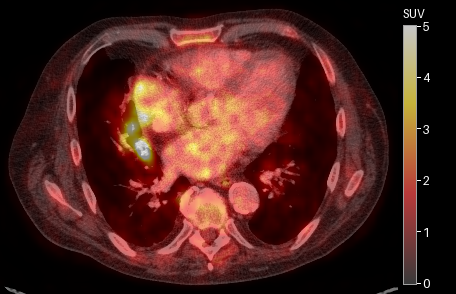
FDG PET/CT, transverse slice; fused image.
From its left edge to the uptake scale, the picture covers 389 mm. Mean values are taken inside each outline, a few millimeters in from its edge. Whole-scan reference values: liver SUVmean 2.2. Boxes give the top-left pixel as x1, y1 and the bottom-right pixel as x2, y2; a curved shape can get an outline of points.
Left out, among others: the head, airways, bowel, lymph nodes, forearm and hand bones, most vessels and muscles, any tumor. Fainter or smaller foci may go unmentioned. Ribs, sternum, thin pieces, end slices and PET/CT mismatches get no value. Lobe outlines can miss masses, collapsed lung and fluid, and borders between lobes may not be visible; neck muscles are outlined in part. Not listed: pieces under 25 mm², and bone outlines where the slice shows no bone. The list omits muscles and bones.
Thoracic level.
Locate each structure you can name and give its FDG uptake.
Left lower lobe, x1=245 y1=145 x2=335 y2=244, SUVmean 0.8, well below the liver. Right lower lobe x1=88 y1=156 x2=186 y2=247: SUVmean 0.9, below the liver. The right middle lobe is at x1=76 y1=50 x2=132 y2=167, SUVmean 0.4, well below the liver. The left upper lobe is at x1=267 y1=56 x2=335 y2=150, SUVmean 0.7, well below the liver. Myocardium, outline 267,48 284,51 291,58 295,70 294,100 274,137 261,146 250,147 247,142 267,127 281,103 284,92 281,64 272,58 259,61 230,100 213,97 213,91 251,54, SUVmean 1.3, below the liver. The left atrium is at x1=168 y1=119 x2=246 y2=177, SUVmean 2.4, similar to the liver. Right atrium, x1=133 y1=74 x2=186 y2=133, SUVmean 2.4 away from the focus, similar to the liver. Left ventricle x1=210 y1=59 x2=283 y2=141: SUVmean 1.9, similar to the liver. The right ventricle is at x1=170 y1=45 x2=255 y2=95, SUVmean 1.8, below the liver. Aorta, x1=228 y1=182 x2=258 y2=214 and x1=190 y1=101 x2=207 y2=121, SUVmean 1.8, below the liver.
Focal uptake in the chest, right of the midline, next to the right atrium and the right lower lobe, at x1=122 y1=108 x2=152 y2=162: peak above SUV 5, the top of the scale. Focal uptake in the right atrium, at x1=138 y1=84 x2=143 y2=91: peak SUV 4.8 in this picture.